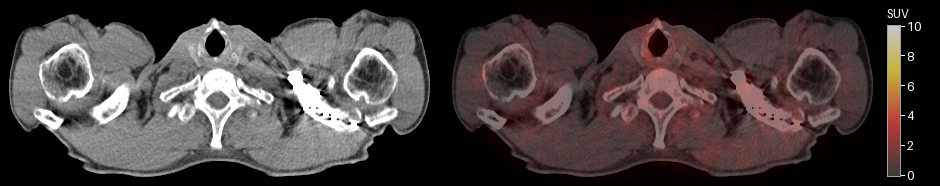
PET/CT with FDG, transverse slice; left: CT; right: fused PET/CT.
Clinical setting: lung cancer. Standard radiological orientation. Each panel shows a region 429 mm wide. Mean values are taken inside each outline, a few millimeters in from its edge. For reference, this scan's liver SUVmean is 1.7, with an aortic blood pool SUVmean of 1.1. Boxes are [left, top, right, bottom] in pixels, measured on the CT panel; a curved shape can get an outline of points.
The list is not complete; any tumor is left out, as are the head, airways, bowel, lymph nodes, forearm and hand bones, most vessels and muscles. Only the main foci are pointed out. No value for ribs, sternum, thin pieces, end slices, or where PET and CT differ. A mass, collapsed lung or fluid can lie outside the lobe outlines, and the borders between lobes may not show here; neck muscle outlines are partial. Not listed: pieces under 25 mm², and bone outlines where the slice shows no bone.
Lower neck and top of the chest.
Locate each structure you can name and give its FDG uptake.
Outlined structures:
Left thyroid lobe: [233, 45, 242, 63]
Right thyroid lobe: [188, 44, 200, 65]
Left deep back muscles: [224, 116, 251, 144]; SUVmean 1.1
Right deep back muscles: [181, 116, 208, 142]; SUVmean 0.8
Left clavicle: outline 290,70 299,73 329,105 348,112 348,115 337,117 329,124 312,116 293,89; SUVmean 1.3
Right clavicle: [90, 83, 129, 122]; SUVmean 0.7
Left humerus: [344, 48, 397, 106]; SUVmean 0.5
Right humerus: [39, 43, 93, 101]; SUVmean 0.5
Left scapula: [365, 105, 396, 126] and [327, 77, 333, 89]
Right scapula: [35, 108, 61, 129]; SUVmean 0.3
Vertebrae (parts of three levels): [207, 69, 232, 79] and outline 206,76 226,82 234,80 238,92 260,103 240,105 231,111 220,131 220,147 210,145 212,122 206,112 195,105 195,91 and [180, 103, 194, 121]; SUVmean 1.1
Right ribs: [161, 78, 196, 101] and [169, 105, 180, 116]
Left rib: [239, 80, 272, 102]